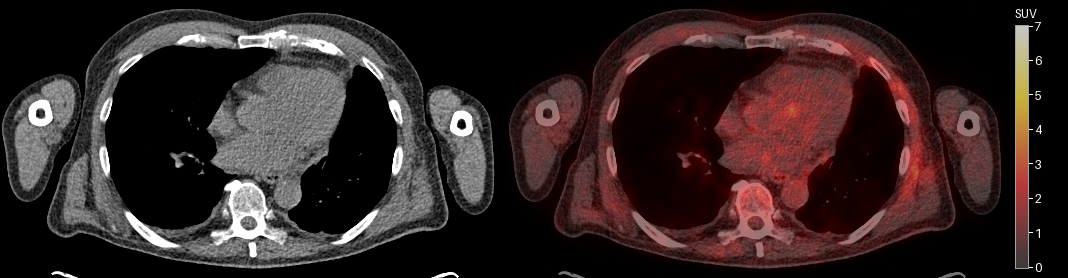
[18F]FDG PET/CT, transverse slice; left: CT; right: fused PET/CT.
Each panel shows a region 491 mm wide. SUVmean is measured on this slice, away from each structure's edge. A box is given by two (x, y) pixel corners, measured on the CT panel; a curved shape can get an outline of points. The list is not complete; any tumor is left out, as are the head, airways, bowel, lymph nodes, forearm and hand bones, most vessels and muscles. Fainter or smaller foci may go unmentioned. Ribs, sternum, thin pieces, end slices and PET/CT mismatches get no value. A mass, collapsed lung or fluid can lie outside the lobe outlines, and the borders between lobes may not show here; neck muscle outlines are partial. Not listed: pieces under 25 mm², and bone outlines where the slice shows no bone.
The slice passes through the chest.
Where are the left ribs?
At (320, 42)-(342, 55) and (363, 59)-(382, 79) and (391, 100)-(402, 124) and (392, 148)-(400, 175) and outline (374, 211) (376, 212) (371, 221) (353, 238) (337, 244) (332, 242) (339, 240) (343, 234).
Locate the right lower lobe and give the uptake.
At (106, 122)-(231, 233) and (191, 143)-(214, 157); SUVmean 0.4.
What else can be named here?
Myocardium: outline (311, 69) (328, 69) (337, 74) (344, 82) (347, 99) (342, 119) (331, 138) (319, 147) (301, 150) (301, 143) (313, 137) (331, 116) (335, 101) (331, 83) (322, 78) (312, 79) (290, 107) (281, 108) (274, 102); SUVmean 1.3
Sternum: (238, 33)-(269, 47)
Right ventricle: (251, 62)-(310, 99); SUVmean 1.2
Right ribs: (120, 56)-(140, 73) and (100, 100)-(111, 121) and (100, 148)-(110, 176) and outline (126, 213) (131, 214) (141, 225) (161, 239) (179, 245) (166, 247) (149, 241) (135, 229)
Right deep back muscles: (198, 239)-(247, 256); SUVmean 1.1
Left upper lobe: (331, 66)-(396, 148); SUVmean 0.3
Left ventricle: (271, 79)-(334, 145); SUVmean 1.6
Vertebrae (parts of two levels): (214, 183)-(285, 244) and (249, 242)-(255, 255); SUVmean 1.9
Right humerus: (29, 100)-(52, 126); SUVmean 0.7
Left deep back muscles: (257, 240)-(305, 258); SUVmean 0.9
Right atrium: (211, 96)-(234, 135); SUVmean 1.2
Aorta: (235, 99)-(267, 130) and (274, 179)-(302, 209); SUVmean 1.6
Right middle lobe: (107, 48)-(273, 147); SUVmean 0.3
Left atrium: (220, 128)-(297, 172); SUVmean 1.5
Left humerus: (450, 111)-(472, 136); SUVmean 0.5
Left lower lobe: (289, 122)-(396, 233); SUVmean 0.4
Right upper lobe: (154, 48)-(260, 68)